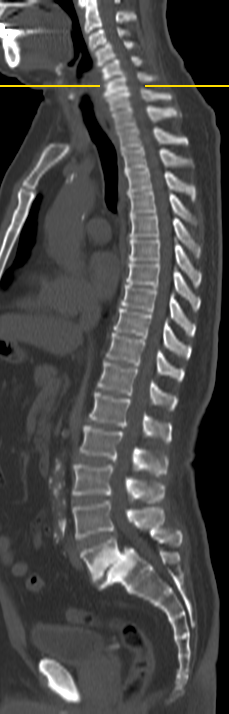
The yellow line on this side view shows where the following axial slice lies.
The line runs through the body of C6.
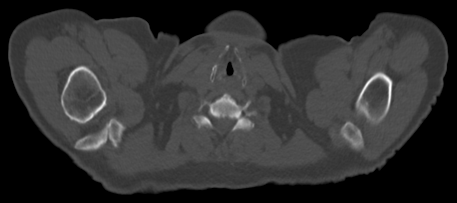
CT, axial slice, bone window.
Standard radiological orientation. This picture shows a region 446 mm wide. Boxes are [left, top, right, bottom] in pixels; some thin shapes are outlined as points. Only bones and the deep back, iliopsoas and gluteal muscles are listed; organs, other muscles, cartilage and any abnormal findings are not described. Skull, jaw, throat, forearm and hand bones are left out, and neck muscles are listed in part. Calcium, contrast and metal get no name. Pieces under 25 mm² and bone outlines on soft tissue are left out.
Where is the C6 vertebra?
At [199, 95, 253, 130] and [247, 111, 255, 115].
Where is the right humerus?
At [61, 65, 107, 123].
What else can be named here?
Part of C7: [193, 116, 210, 126]
Right deep back muscles (part): [184, 130, 210, 154]
Right clavicle: [107, 119, 124, 145]
Right scapula: [75, 123, 108, 149]
Left humerus: [356, 70, 392, 124]
Left scapula: [341, 122, 362, 148]
Left deep back muscles (part): [230, 133, 255, 157]